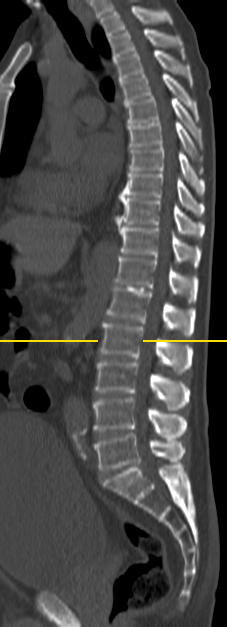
The yellow line on this side view shows where the following axial slice lies.
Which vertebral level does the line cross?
The slice is at L2.
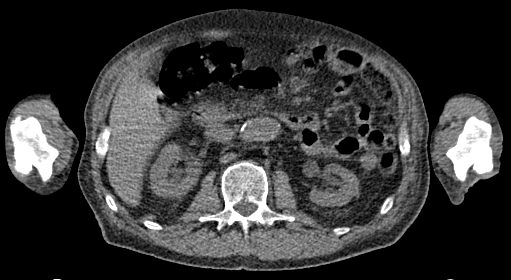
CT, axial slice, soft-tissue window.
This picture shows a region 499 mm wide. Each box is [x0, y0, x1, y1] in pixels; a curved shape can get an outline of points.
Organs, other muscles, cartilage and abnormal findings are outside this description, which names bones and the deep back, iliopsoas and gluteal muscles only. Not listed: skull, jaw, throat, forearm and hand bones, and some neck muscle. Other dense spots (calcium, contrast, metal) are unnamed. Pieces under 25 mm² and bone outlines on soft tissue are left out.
L2 vertebra at [200, 162, 293, 228]. The left 10th rib is at [400, 135, 408, 153]. Left 11th rib at [381, 197, 391, 213]. Left 12th rib: [334, 228, 348, 233]. Right 10th rib: [97, 129, 108, 154]. The right 11th rib is at [106, 195, 116, 210]. The right 12th rib is at [144, 222, 160, 228]. The left humerus is at [447, 116, 491, 179]. Right humerus at [11, 117, 57, 179]. Left deep back muscles: [251, 222, 330, 258]. Right deep back muscles: [166, 225, 240, 254]. Left psoas: [274, 171, 294, 208]. Right psoas at [192, 174, 217, 211].